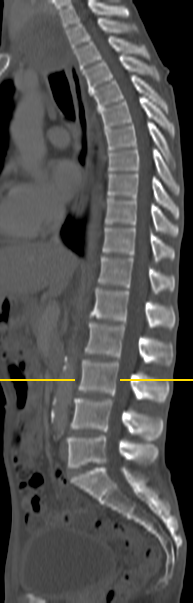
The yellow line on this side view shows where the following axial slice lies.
The line crosses the L3 vertebral body.
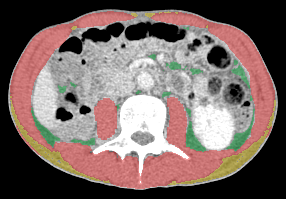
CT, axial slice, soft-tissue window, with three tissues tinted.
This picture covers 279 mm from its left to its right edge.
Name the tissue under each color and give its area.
Red: skeletal muscle, 123 cm²
Green: visceral fat, 14 cm²
Yellow: subcutaneous fat, 16 cm²